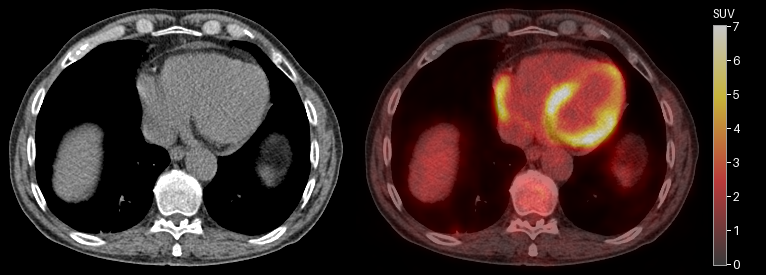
18F-FDG PET/CT, transverse slice; left: CT; right: fused PET/CT.
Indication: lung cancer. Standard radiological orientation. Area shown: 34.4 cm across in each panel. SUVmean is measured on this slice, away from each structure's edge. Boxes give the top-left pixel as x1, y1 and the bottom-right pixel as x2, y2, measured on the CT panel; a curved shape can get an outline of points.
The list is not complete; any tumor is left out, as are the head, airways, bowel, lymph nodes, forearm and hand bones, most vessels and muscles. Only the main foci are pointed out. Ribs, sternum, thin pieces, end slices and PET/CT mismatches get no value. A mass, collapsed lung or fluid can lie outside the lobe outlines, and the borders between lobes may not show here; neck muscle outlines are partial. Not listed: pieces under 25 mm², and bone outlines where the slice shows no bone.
Lower chest and upper abdomen.
Liver, x1=53 y1=123 x2=101 y2=200, SUVmean about 2.1. Left lower lobe, x1=204 y1=98 x2=309 y2=234, SUVmean about 0.4, well below the liver. The right lower lobe is at x1=36 y1=86 x2=169 y2=233, SUVmean about 0.5, well below the liver. The right middle lobe is at x1=44 y1=41 x2=143 y2=102, SUVmean about 0.2, well below the liver. The left upper lobe is at outline 239,41 260,49 291,81 298,97 273,102 269,75 252,51 236,43. Spleen at x1=258 y1=164 x2=272 y2=185. The myocardium is at outline 242,63 254,64 266,74 271,99 263,119 249,136 240,142 221,145 213,142 196,125 192,106 208,83, SUVmean about 5.7, well above the liver. Right atrium x1=136 y1=74 x2=187 y2=139: SUVmean about 2.8, above the liver. Left ventricle, x1=199 y1=71 x2=263 y2=136, SUVmean about 2.6, above the liver. Right ventricle x1=159 y1=52 x2=241 y2=110: SUVmean about 2.0, similar to the liver. The aorta is at x1=185 y1=148 x2=217 y2=179, SUVmean about 1.7, below the liver. Inferior vena cava: x1=142 y1=123 x2=175 y2=145. The left deep back muscles are at x1=182 y1=235 x2=238 y2=254, SUVmean about 0.7. Right deep back muscles, x1=119 y1=232 x2=171 y2=253, SUVmean about 0.6. Vertebrae (parts of two levels) x1=153 y1=172 x2=201 y2=214 and x1=152 y1=220 x2=201 y2=239 and x1=173 y1=245 x2=180 y2=254: SUVmean about 2.1. Right ribs at x1=62 y1=41 x2=87 y2=65 and x1=31 y1=88 x2=44 y2=113 and x1=27 y1=135 x2=34 y2=163 and x1=31 y1=183 x2=44 y2=208 and x1=70 y1=232 x2=103 y2=244. Left ribs: x1=271 y1=53 x2=294 y2=79 and x1=304 y1=100 x2=315 y2=123 and x1=310 y1=140 x2=318 y2=167 and x1=302 y1=178 x2=314 y2=207 and x1=250 y1=226 x2=286 y2=244.